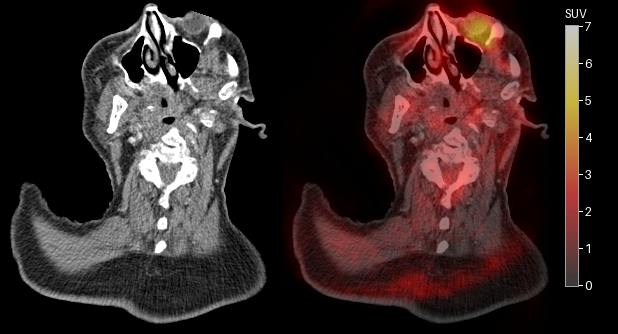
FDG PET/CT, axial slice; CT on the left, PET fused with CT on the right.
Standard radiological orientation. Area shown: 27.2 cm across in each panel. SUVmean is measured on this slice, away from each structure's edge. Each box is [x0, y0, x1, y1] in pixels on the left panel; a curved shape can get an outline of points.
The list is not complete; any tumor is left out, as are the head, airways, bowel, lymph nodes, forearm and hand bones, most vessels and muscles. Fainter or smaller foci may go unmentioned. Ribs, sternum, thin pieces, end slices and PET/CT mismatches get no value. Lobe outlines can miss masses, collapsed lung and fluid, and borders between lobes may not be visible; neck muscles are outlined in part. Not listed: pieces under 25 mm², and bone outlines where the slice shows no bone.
Level of the middle cervical spine.
The left deep back muscles (part) are at [172, 206, 194, 243], SUVmean about 0.5. Right deep back muscles (part) [132, 208, 149, 239]: SUVmean about 1.1. The cervical vertebrae (parts of 7 levels) are at [202, 120, 212, 125] and [162, 131, 184, 145] and [145, 143, 195, 170] and [139, 158, 158, 180] and [178, 168, 195, 182] and [159, 187, 172, 207] and [158, 218, 166, 228] and [155, 241, 164, 251], SUVmean about 1.6.
Focal uptake at the level of the middle of the neck, over 4 cm in front of the spine, at [189, 24, 205, 42]: peak SUV 4.7 in this picture.